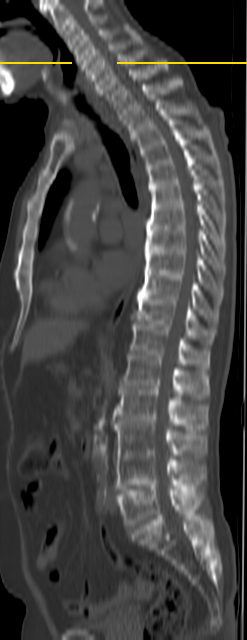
The yellow line on this side view shows where the following axial slice lies.
The slice is at C5.
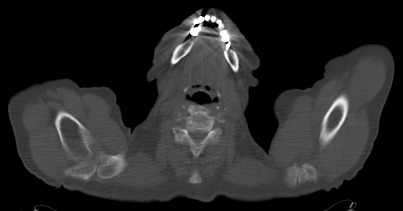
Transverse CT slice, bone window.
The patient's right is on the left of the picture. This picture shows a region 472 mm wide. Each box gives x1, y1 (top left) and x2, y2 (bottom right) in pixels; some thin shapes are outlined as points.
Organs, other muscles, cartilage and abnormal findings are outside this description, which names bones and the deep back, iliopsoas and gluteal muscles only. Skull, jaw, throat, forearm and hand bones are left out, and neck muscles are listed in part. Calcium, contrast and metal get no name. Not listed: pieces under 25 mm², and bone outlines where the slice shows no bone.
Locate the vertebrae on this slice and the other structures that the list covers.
C5 vertebra at x1=177 y1=108 x2=223 y2=130. Part of C6 at outline 187,125 193,129 186,131 195,143 207,136 210,131 205,130 210,127 211,131 218,128 221,133 217,142 207,143 194,157 190,145 177,142 173,132 174,127 185,129. The part of C7 is at x1=189 y1=175 x2=200 y2=182. Left clavicle at x1=290 y1=167 x2=297 y2=182. The right clavicle is at x1=97 y1=153 x2=124 y2=177. Left humerus: x1=320 y1=94 x2=349 y2=144. The right humerus is at x1=55 y1=110 x2=92 y2=161. Left scapula at x1=298 y1=165 x2=315 y2=180. Right scapula: x1=66 y1=154 x2=98 y2=178. Left deep back muscles (part): x1=202 y1=146 x2=222 y2=170. Right deep back muscles (part): x1=167 y1=144 x2=187 y2=169.